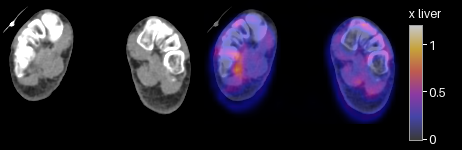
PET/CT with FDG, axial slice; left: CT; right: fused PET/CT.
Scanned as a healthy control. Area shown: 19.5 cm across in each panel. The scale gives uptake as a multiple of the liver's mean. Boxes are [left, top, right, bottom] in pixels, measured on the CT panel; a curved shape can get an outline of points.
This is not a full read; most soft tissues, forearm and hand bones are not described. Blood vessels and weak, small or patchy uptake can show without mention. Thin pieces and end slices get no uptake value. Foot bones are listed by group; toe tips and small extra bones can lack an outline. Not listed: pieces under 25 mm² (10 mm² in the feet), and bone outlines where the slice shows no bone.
The slice passes through the ankles or feet.
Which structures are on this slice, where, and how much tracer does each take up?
Right metatarsal bones, [15, 13, 62, 74], mean uptake 0.3 times the liver's. Left tarsal bones [137, 20, 183, 72]: mean uptake 0.2 times the liver's.